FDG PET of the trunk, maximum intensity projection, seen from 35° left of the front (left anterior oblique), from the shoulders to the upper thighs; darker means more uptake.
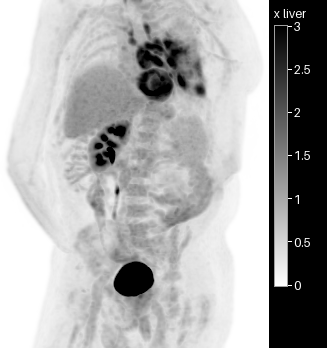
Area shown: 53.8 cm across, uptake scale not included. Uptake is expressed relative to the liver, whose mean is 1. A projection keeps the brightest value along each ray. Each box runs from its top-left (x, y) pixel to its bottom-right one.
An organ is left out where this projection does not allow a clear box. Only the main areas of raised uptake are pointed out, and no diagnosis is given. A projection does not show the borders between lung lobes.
Visible uptake, head to foot:
Heart: (110, 53) to (174, 109); peak above 3 times the liver's mean, the top of the scale
Liver: (60, 65) to (151, 149); projected value about 1.2 x the liver's mean
Spleen: (163, 108) to (207, 168); projected value about 0.9 x the liver's mean
Right kidney: (86, 117) to (134, 176); peak above 3 times the liver's mean, the top of the scale
Urinary bladder: (112, 260) to (155, 298); peak above 3 times the liver's mean, the top of the scale
An area of increased uptake lies in the chest, covering (126, 27) to (206, 97); peak above 3 times the liver's mean, the top of the scale. There is a focus of increased uptake in the lower chest or upper abdomen, right of the midline (peak uptake 2.2 times the liver's mean), at (111, 123) to (115, 126).